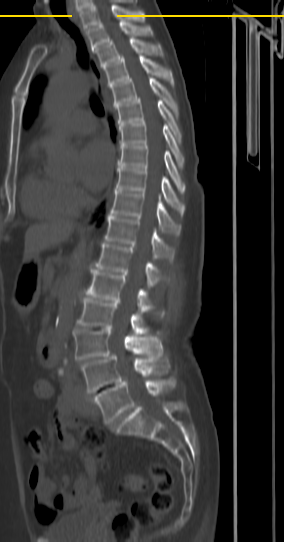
Sagittal CT along the spine; the yellow line, broken over the vertebra, marks the level of the next picture.
The slice is at T1.
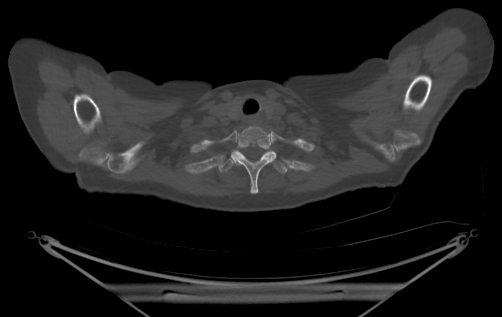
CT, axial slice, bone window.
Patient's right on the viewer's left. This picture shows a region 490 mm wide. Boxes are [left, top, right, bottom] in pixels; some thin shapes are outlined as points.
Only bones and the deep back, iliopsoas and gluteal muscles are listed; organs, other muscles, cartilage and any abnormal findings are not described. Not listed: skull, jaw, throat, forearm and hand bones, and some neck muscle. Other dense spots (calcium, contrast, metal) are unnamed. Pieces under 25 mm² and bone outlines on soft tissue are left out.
Structures:
T1 vertebra: outline 234,151 251,162 257,161 267,152 275,153 274,159 258,172 256,192 251,192 251,178 246,168 232,158 and [238, 127, 271, 149]
Part of T2: [219, 160, 233, 171] and [274, 163, 286, 172]
Left 1st rib: [292, 139, 312, 151]
Left 2nd rib: [283, 160, 311, 169]
Right 1st rib: [191, 141, 214, 152]
Right 2nd rib: [187, 155, 224, 172]
Left clavicle: [372, 144, 394, 160]
Right clavicle: [107, 143, 142, 172]
Left humerus: [403, 74, 431, 112]
Right humerus: [73, 93, 100, 133]
Left scapula: [394, 127, 419, 150]
Right scapula: [80, 139, 108, 164]
Left deep back muscles: [260, 169, 283, 189]
Right deep back muscles: [219, 168, 246, 188]